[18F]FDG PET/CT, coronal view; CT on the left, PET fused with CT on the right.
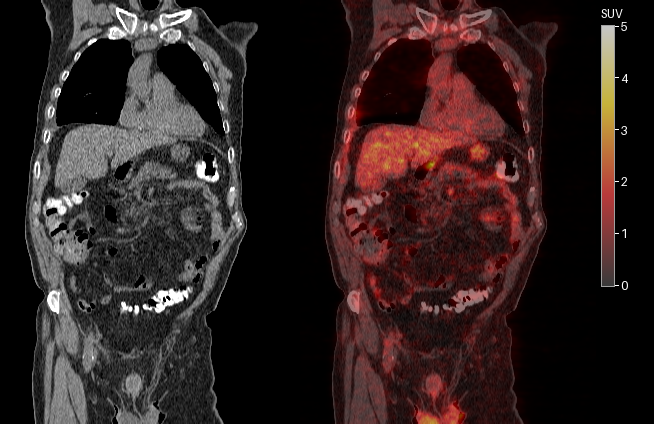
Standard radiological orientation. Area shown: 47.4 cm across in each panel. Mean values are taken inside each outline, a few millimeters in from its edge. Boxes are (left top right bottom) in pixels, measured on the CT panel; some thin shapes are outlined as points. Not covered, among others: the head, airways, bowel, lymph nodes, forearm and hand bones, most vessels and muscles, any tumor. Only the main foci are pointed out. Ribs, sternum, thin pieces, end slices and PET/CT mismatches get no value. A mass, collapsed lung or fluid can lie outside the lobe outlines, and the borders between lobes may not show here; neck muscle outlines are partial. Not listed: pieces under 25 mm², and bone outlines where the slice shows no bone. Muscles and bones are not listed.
The plane lies in the front part of the trunk.
| Structure | Location | Uptake |
|---|---|---|
| gallbladder | (60 176 86 192) | SUVmean 1.4, below the liver |
| liver | (54 124 174 187) | SUVmean 1.9 |
| right middle lobe | (56 83 124 125) | SUVmean 0.3, well below the liver |
| left upper lobe | (157 45 223 132) | SUVmean 0.3, well below the liver |
| right upper lobe | (66 39 131 97) | SUVmean 0.4, well below the liver |
| pancreas | (127 161 176 188) and (128 193 130 200) | SUVmean 1.1, below the liver |
| stomach | (170 144 189 160) | SUVmean 2.0, similar to the liver |
| myocardium | (164 101 205 136) | SUVmean 1.1, below the liver |
| right atrium | (118 92 141 128) | SUVmean 0.9, below the liver |
| left ventricle | (176 109 201 132) | SUVmean 0.9, below the liver |
| right ventricle | (137 88 177 134) | SUVmean 1.2, below the liver |
| aorta | (127 54 150 98) | SUVmean 1.2, below the liver |
| right external iliac or femoral artery | (83 334 92 369) | SUVmean 1.0, below the liver |
| portal and splenic vein | (106 150 112 155) | - |
| pulmonary artery | (151 73 171 87) | SUVmean 1.3, below the liver |